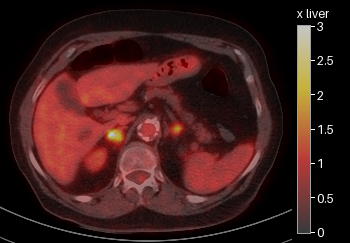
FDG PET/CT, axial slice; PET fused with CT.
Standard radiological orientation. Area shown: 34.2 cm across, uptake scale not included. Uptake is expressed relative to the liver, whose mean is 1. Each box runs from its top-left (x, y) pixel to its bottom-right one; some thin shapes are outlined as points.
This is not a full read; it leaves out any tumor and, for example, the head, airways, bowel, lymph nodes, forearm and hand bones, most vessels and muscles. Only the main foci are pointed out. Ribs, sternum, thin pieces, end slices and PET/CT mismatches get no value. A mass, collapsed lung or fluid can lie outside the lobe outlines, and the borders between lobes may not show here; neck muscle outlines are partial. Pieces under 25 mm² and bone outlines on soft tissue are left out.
Abdomen.
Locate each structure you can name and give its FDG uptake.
Outlined structures:
- Left adrenal gland: (165, 124) to (176, 136)
- Right adrenal gland: (117, 126) to (125, 130)
- Gallbladder: (56, 78) to (82, 113); mean uptake 0.5 times the liver's
- Right kidney: (86, 149) to (106, 170)
- Liver: (34, 74) to (123, 184) and (74, 63) to (157, 105) and (122, 103) to (133, 111); mean uptake on this slice 1.0 times the whole liver's mean
- Pancreas: outline (154, 87) (170, 89) (178, 98) (180, 108) (193, 115) (193, 122) (201, 123) (211, 133) (211, 140) (207, 143) (199, 141) (194, 131) (182, 121) (180, 114) (164, 98) (157, 95) (145, 97) (145, 91); mean uptake 0.5 times the liver's
- Spleen: (182, 144) to (252, 194); mean uptake 0.9 times the liver's
- Stomach: (147, 54) to (201, 85); mean uptake 0.8 times the liver's
- Aorta: (138, 119) to (158, 139); mean uptake 1.0 times the liver's
- Inferior vena cava: (116, 114) to (130, 125)
- Portal and splenic vein: (166, 108) to (175, 121) and (106, 110) to (116, 118)
- Left deep back muscles: (144, 188) to (189, 214); mean uptake 0.4 times the liver's
- Right deep back muscles: (82, 191) to (135, 216); mean uptake 0.4 times the liver's
- Vertebra: (120, 147) to (157, 194)
- Right ribs: (33, 82) to (43, 100) and (29, 151) to (43, 176) and (115, 176) to (120, 184) and (74, 196) to (90, 200)
- Left ribs: (247, 76) to (252, 82) and (256, 99) to (261, 115) and (243, 151) to (259, 175) and (154, 171) to (161, 179) and (187, 196) to (204, 201)
There is also increased uptake at (108, 130) to (120, 138) (peak over 3 x liver, where the scale ends).